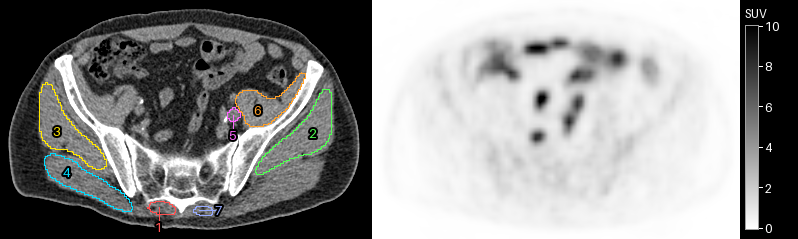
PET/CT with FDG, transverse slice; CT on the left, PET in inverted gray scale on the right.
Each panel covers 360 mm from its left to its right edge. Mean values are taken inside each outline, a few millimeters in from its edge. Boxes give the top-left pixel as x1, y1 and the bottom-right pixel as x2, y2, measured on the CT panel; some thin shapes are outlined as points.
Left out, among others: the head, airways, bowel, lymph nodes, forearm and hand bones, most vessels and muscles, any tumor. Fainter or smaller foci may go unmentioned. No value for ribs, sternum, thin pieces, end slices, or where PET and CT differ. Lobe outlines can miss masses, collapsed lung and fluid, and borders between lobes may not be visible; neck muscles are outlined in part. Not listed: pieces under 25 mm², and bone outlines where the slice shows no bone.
Pelvic level.
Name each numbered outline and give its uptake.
1: right deep back muscles, SUVmean 0.8
2: left gluteus medius, SUVmean 0.6
3: right gluteus medius, SUVmean 0.6
4: right gluteus maximus, SUVmean 0.4
5: left iliac vein
6: left iliopsoas, SUVmean 0.7
7: left deep back muscles
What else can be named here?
Left iliac artery: x1=230 y1=93 x2=235 y2=100
Right iliac artery: x1=136 y1=98 x2=143 y2=103
Right iliac vein: x1=135 y1=104 x2=143 y2=115
Left gluteus maximus: x1=230 y1=159 x2=321 y2=212; SUVmean 0.5
Left gluteus minimus: x1=279 y1=96 x2=315 y2=135
Right gluteus minimus: outline 55,73 60,78 67,100 91,134 84,131 62,108 53,78
Right iliopsoas: x1=76 y1=76 x2=135 y2=124; SUVmean 0.9
Left ilium: outline 309,61 321,64 322,73 307,103 298,116 270,138 244,185 235,196 231,196 229,178 239,137 249,129 273,123 288,110 305,82; SUVmean 1.6
Right ilium: outline 65,54 72,57 70,71 84,105 105,124 123,134 133,173 135,189 132,196 127,196 117,182 96,132 79,117 68,100 61,72 54,65 54,61; SUVmean 1.4
Sacrum: x1=125 y1=138 x2=236 y2=212; SUVmean 1.4
Further areas of uptake in the abdomen or pelvis: x1=196 y1=45 x2=254 y2=82, x1=109 y1=43 x2=147 y2=80, x1=152 y1=38 x2=196 y2=54, x1=191 y1=95 x2=211 y2=132, x1=162 y1=90 x2=176 y2=109 and x1=159 y1=130 x2=172 y2=143; highest among them: peak above SUV 10, the top of the scale.